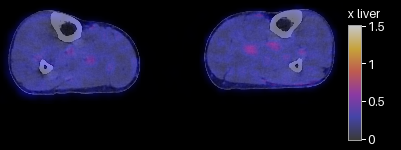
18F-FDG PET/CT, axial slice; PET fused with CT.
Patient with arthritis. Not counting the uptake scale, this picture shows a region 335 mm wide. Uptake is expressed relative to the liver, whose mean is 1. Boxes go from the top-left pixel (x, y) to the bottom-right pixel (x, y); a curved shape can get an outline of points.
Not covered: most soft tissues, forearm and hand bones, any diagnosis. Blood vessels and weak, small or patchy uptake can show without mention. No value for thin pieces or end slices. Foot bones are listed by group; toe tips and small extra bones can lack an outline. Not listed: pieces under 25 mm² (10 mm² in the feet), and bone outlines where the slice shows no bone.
Lower legs.
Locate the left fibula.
At (289, 58) to (302, 72).
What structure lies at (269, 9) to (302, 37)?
Left tibia, about 0.1 x liver.
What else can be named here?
Right fibula: (39, 60) to (52, 74)
Right tibia: (50, 12) to (81, 42); about 0.1 x liver